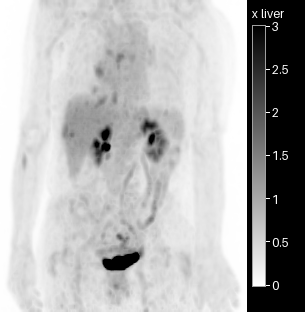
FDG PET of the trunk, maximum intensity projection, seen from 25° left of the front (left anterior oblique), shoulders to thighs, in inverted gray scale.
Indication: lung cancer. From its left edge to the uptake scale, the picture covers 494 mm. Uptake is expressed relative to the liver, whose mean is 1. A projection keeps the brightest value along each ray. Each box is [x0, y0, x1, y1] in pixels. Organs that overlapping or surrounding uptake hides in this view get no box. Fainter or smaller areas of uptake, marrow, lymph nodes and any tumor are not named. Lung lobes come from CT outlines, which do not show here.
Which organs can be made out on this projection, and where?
Liver [63, 96, 137, 180]: projected value about 1.1 x the liver's mean. Spleen, [142, 106, 184, 142], projected value about 0.8 x the liver's mean. The left kidney is at [134, 114, 170, 162], peak over 3 x liver, where the scale ends. The right kidney is at [87, 121, 115, 167], peak over 3 x liver, where the scale ends. Urinary bladder, [100, 249, 141, 272], peak over 3 x liver, where the scale ends.
Focal uptake in the chest, near the midline, at [115, 54, 121, 62]: peak uptake 1.6 times the liver's mean. Focal uptake in the right lung field, in or next to the right lower lobe, at [96, 66, 103, 75]: peak uptake 1.6 times the liver's mean. There is a focus of increased uptake in the chest, right of the midline (peak uptake 1.6 times the liver's mean), at [94, 99, 105, 107].